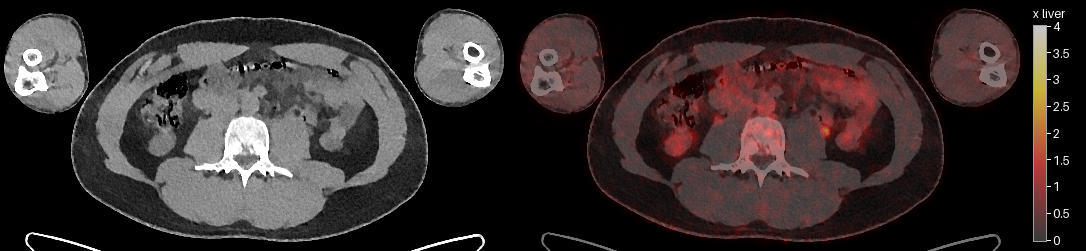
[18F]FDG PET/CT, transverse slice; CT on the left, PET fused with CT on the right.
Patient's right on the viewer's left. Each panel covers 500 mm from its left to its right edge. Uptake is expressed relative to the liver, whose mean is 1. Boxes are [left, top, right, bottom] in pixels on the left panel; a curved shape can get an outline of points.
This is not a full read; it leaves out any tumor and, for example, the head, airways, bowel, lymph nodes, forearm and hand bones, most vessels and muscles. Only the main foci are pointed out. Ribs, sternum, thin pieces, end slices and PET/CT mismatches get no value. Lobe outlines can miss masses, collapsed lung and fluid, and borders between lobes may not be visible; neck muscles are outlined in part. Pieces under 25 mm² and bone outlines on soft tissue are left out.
The slice passes through the abdomen.
Right kidney: [150, 136, 172, 155]. Aorta, [239, 93, 258, 113], about 0.9 x liver. IVC: [215, 97, 237, 115]. Left paraspinal muscles [249, 175, 320, 225]: about 0.2 x liver. Right paraspinal muscles, [164, 174, 240, 222], about 0.2 x liver. The left psoas muscle is at [269, 120, 308, 162], about 0.2 x liver. Right psoas muscle [186, 118, 223, 159]: about 0.2 x liver. The vertebra is at outline 239,117 264,123 269,137 266,151 269,161 291,176 278,170 272,175 268,170 264,175 253,170 244,187 241,174 235,169 229,172 208,167 196,169 221,161 226,150 227,128, about 0.8 x liver.